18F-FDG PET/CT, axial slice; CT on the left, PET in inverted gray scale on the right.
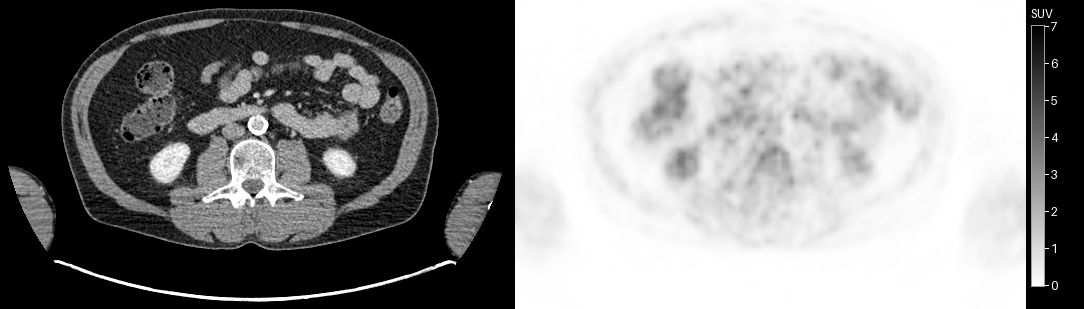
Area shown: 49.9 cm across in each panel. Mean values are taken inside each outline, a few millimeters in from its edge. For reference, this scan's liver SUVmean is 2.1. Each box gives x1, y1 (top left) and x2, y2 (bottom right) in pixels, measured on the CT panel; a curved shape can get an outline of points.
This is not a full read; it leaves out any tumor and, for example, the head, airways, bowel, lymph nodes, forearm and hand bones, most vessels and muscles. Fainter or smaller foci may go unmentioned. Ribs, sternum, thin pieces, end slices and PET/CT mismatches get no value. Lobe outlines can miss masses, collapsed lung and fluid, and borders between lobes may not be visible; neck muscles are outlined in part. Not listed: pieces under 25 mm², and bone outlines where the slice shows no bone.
Abdomen.
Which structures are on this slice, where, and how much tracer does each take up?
Anatomy and uptake:
- Left kidney: x1=323 y1=149 x2=354 y2=176; mean SUV 2.0, similar to the liver
- Right kidney: x1=149 y1=143 x2=190 y2=182; mean SUV 2.6, above the liver
- Aorta: x1=248 y1=115 x2=267 y2=134; mean SUV 1.7, below the liver
- IVC: x1=221 y1=123 x2=243 y2=139; mean SUV 1.5, below the liver
- Left paraspinal muscles: x1=258 y1=197 x2=330 y2=239; mean SUV 0.6
- Right paraspinal muscles: x1=175 y1=201 x2=247 y2=240; mean SUV 0.8
- Left psoas muscle: x1=278 y1=141 x2=308 y2=185; mean SUV 1.0
- Right psoas muscle: x1=197 y1=140 x2=227 y2=186; mean SUV 1.1
- Vertebra: outline 248,140 271,147 274,180 302,195 300,199 280,196 272,203 263,194 257,197 266,184 259,177 248,177 240,181 240,188 250,195 253,203 245,196 237,200 236,206 225,196 204,202 204,197 231,183 232,149 241,141; mean SUV 2.0